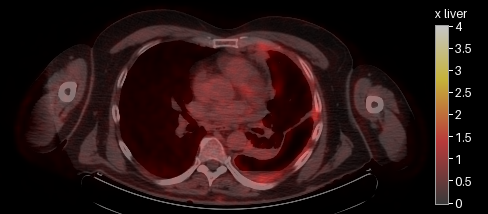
FDG PET/CT, transverse slice; PET fused with CT.
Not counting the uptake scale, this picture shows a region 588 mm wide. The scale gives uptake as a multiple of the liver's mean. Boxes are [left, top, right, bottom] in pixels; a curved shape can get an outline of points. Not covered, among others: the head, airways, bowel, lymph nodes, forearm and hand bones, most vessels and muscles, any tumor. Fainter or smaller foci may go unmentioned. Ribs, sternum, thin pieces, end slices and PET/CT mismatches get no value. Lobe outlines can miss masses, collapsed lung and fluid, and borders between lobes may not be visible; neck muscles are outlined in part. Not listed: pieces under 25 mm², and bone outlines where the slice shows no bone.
The slice passes through the chest.
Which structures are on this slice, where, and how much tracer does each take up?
Structures:
Lower lobe of the left lung: outline 286,133 289,133 294,140 304,139 305,142 307,139 301,150 282,169 242,170 238,167 235,159 240,155 258,160 268,160 276,156 283,145 and [247, 129, 283, 148] and [258, 129, 262, 133]; about 0.3 x liver
Lower lobe of the right lung: [121, 121, 205, 177]; about 0.4 x liver
Middle lobe of the right lung: [120, 44, 194, 123]; about 0.3 x liver
Upper lobe of the left lung: [263, 51, 312, 141]; about 0.4 x liver
Upper lobe of the right lung: [161, 42, 214, 58]
Heart muscle: [239, 76, 267, 103]; about 0.9 x liver
Left atrium: [209, 101, 246, 122]; about 0.7 x liver
Right atrium: [192, 69, 205, 96]
Right ventricle: [216, 56, 254, 83]; about 0.7 x liver
Aorta: [205, 78, 233, 101] and [227, 130, 246, 149]; about 0.8 x liver
Left paraspinal muscles: [214, 176, 243, 192]; about 0.4 x liver
Right paraspinal muscles: [183, 174, 207, 189]; about 0.5 x liver
Left humerus: [366, 96, 382, 112]; about 0.3 x liver
Right humerus: [59, 82, 76, 101]; about 0.3 x liver
Sternum: [212, 38, 238, 47]
Vertebrae (parts of two levels): [199, 138, 225, 162] and [199, 165, 206, 169] and [218, 166, 225, 169] and outline 198,168 205,169 210,173 214,173 223,169 225,169 225,171 219,174 210,183 207,176 203,172 199,171; about 0.7 x liver
Right ribs: [138, 42, 157, 54] and [118, 71, 125, 87] and [112, 105, 119, 122] and [120, 142, 131, 160] and outline 196,158 199,159 198,165 181,181 170,184 158,183 157,181 168,180 186,172 195,163
Left ribs: [299, 59, 312, 78] and [315, 93, 320, 111] and [312, 123, 321, 140] and [294, 150, 311, 170] and outline 228,158 231,165 247,179 256,183 274,183 274,185 265,189 257,189 243,184 228,169 225,163
Focal uptake in the chest, left of the midline, next to the upper lobe of the left lung and a left rib, at [313, 110, 317, 118]: up to 1.5 x liver.